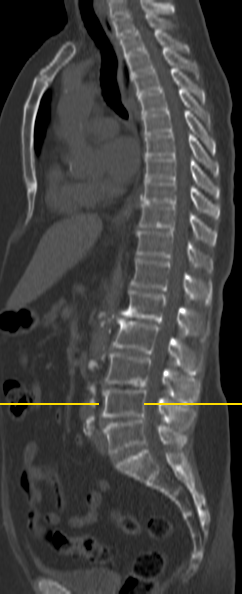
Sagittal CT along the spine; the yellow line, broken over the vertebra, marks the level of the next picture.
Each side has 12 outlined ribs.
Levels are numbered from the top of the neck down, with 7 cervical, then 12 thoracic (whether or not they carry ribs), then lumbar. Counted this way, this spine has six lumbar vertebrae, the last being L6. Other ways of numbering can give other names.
Level: L5.
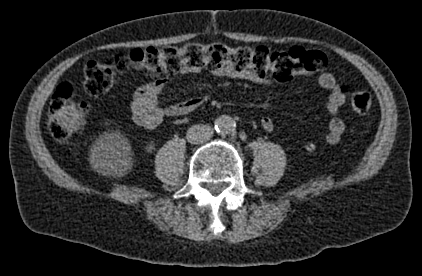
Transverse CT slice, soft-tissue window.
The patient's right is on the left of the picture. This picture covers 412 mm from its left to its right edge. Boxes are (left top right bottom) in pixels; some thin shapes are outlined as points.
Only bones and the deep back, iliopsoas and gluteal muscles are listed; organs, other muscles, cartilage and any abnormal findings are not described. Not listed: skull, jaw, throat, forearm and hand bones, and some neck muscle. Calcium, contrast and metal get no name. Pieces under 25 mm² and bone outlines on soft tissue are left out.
Part of L4 at (227 199 237 209) and (213 217 223 232) and (199 199 206 204). L5 vertebra at (173 142 261 215). Left deep back muscles: (225 202 283 241). The right deep back muscles are at (148 202 211 238). Left psoas: (253 142 284 184). Right psoas at (155 139 184 185).